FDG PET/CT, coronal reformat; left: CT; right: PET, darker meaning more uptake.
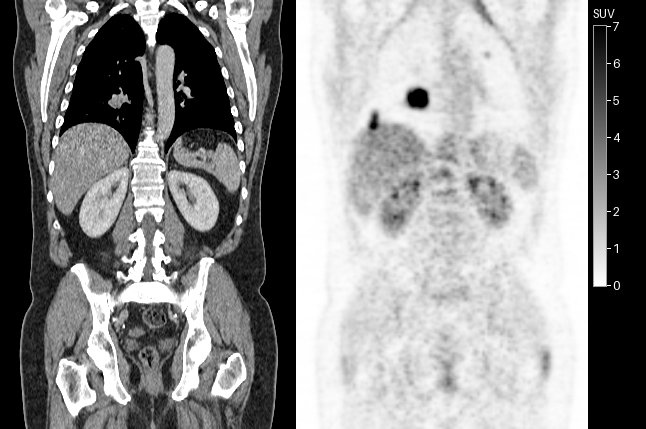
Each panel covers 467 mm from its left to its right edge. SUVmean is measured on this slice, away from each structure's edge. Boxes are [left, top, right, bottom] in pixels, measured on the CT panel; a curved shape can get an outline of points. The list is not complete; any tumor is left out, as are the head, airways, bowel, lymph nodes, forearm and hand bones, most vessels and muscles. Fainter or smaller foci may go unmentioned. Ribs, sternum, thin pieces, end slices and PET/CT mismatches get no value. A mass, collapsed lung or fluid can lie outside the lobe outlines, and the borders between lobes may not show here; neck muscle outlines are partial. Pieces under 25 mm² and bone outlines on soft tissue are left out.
The plane lies in the back part of the trunk.
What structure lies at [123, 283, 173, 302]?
Sacrum, SUVmean about 1.7.
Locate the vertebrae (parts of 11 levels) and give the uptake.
At [135, 0, 157, 14] and [141, 15, 156, 29] and [145, 30, 154, 42] and [148, 131, 151, 134] and [140, 139, 154, 145] and [131, 148, 163, 164] and [131, 165, 162, 183] and [132, 185, 163, 205] and [135, 208, 162, 220] and [129, 229, 143, 252] and [154, 230, 163, 244] and [152, 247, 168, 269] and outline 135,249 140,260 144,257 140,271 136,271 134,269 136,263 135,259 130,263 122,259 123,257 130,259 134,254 and [116, 268, 140, 282] and [154, 268, 176, 282]; SUVmean about 2.3.
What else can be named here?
Left clavicle: [196, 0, 206, 10]
Aorta: [155, 45, 174, 140]; SUVmean about 1.6
Right adrenal gland: [124, 161, 126, 164]
Right humerus: [45, 0, 65, 20]; SUVmean about 0.4
Right upper lobe: [73, 15, 143, 91]; SUVmean about 0.5
Liver: [51, 124, 129, 214]; SUVmean about 2.5 away from the focus
Left upper lobe: [156, 13, 220, 74]; SUVmean about 0.5
Right ribs: [110, 2, 126, 14] and [135, 15, 137, 20] and [88, 28, 97, 36] and [77, 45, 84, 55] and [69, 66, 75, 74] and [65, 82, 72, 93] and [61, 99, 67, 110] and [55, 116, 62, 126] and [53, 137, 56, 147] and [49, 161, 53, 173] and [47, 191, 51, 201] and [54, 219, 58, 228]
Spleen: [173, 137, 239, 190]; SUVmean about 2.0
Portal and splenic vein: [201, 155, 205, 160]
Right gluteus minimus: outline 88,315 91,320 91,327 87,342 82,351 72,357 67,357 76,347; SUVmean about 1.2
Right gluteus medius: [47, 272, 84, 364]; SUVmean about 1.0
Left gluteus minimus: [207, 318, 221, 347]
Right psoas: [114, 193, 131, 243]; SUVmean about 1.1
Left psoas: [165, 195, 182, 252]; SUVmean about 1.2
Right clavicle: [87, 2, 97, 12]; SUVmean about 0.7
Right scapula: outline 68,11 86,13 86,20 80,25 73,25 62,39 50,75 45,105 46,119 43,121 41,117 40,88 46,54 52,35 51,21 62,19; SUVmean about 1.0
Left scapula: outline 226,17 232,21 244,22 245,24 246,50 242,46 240,48 244,59 247,60 248,58 253,71 255,82 253,119 249,117 247,84 240,52 227,25 and [209, 6, 217, 18]; SUVmean about 1.1
Right femur: [56, 360, 95, 415]; SUVmean about 0.8
Left gluteus medius: [207, 264, 247, 349]; SUVmean about 1.0
Right kidney: [79, 167, 128, 237]; SUVmean about 2.9
Left kidney: [167, 169, 218, 229]; SUVmean about 2.8
Left gluteus maximus: [245, 332, 249, 344]
Left ilium, acetabulum and ischium: outline 204,257 210,257 214,260 209,268 207,284 203,294 203,304 201,305 203,325 210,337 210,349 197,367 198,381 196,385 192,385 187,390 186,396 183,396 180,400 174,400 172,393 183,374 183,345 190,327 186,314 188,296 199,284 202,259; SUVmean about 1.1
Left femur: [211, 354, 245, 398]; SUVmean about 0.6
Right ilium, acetabulum and ischium: outline 74,264 82,264 87,286 91,292 94,292 97,296 105,294 108,309 106,329 114,347 118,379 123,389 128,393 129,398 125,404 116,400 114,394 105,392 103,373 87,351 87,341 93,325 92,311 76,275 71,271 71,266; SUVmean about 1.1
Left lower lobe: [165, 60, 235, 153] and [173, 82, 178, 89]; SUVmean about 0.5
Right lower lobe: outline 139,69 141,71 142,98 134,151 130,149 128,142 115,126 85,119 81,108 76,108 72,112 69,125 60,134 73,92 92,92 93,90 109,88 104,104 113,111 129,111 134,104 134,92 129,87 119,84 131,79; SUVmean about 0.5
Left humerus: [224, 0, 253, 21]; SUVmean about 0.5
Right iliacus: [91, 272, 104, 287]
Left iliopsoas: [187, 272, 193, 280]
Left ribs: [168, 0, 186, 14] and [160, 11, 163, 16] and [199, 26, 207, 35] and [215, 47, 221, 57] and [222, 67, 227, 78] and [226, 86, 232, 96] and [231, 107, 237, 115] and [234, 122, 240, 132] and [238, 141, 242, 151] and [240, 161, 243, 169] and [241, 187, 246, 198] and [237, 215, 240, 224]
Increased uptake in or close to the left kidney lies at [173, 178, 182, 192], [193, 180, 198, 186] and [194, 212, 200, 218]; brightest of these: peak SUV 5.6 in this picture. On PET there is increased uptake at [96, 193, 101, 198], [96, 212, 106, 220] and [115, 180, 122, 190], in or next to the right kidney (brightest of these: peak SUV 5.9 in this picture).
Focal uptake in the right lung field, in or next to the right lower lobe, at [110, 88, 132, 108]: peak over SUV 7, where the scale ends. Focal uptake at the edge of the liver, at [73, 112, 82, 130]: peak over SUV 7, where the scale ends. A focus of increased uptake lies in the lower neck, left of the midline, next to a left rib, at [180, 0, 195, 23]; peak SUV 4.2 in this picture.